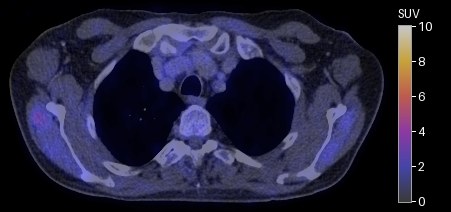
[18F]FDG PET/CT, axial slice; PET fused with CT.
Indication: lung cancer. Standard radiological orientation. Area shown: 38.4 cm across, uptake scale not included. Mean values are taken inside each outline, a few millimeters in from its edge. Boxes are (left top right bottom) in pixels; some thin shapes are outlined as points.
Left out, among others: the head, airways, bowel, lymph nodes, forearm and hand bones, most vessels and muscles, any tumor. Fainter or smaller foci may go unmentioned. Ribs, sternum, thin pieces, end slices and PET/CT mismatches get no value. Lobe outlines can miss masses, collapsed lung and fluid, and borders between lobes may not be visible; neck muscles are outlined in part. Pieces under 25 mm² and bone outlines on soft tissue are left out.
Thoracic level.
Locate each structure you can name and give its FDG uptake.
Structures:
- Left upper lobe: (207 60 292 154); SUVmean 0.3
- Right upper lobe: (95 52 183 165); SUVmean 0.4
- Left thyroid lobe: (200 51 216 75)
- Right thyroid lobe: (194 51 199 69)
- Left deep back muscles: (203 158 234 182); SUVmean 0.7
- Right deep back muscles: (161 160 192 183); SUVmean 0.9
- Left clavicle: (211 32 230 53); SUVmean 1.0
- Right clavicle: (160 39 175 52)
- Left scapula: outline 338,104 343,105 345,111 333,122 329,140 316,161 315,168 319,174 313,178 298,176 279,182 278,177 284,170 298,173 312,162 328,133 327,111; SUVmean 1.1
- Right scapula: outline 52,101 65,109 63,130 78,160 95,176 99,176 102,173 100,167 104,167 112,184 85,180 81,176 81,170 61,134 59,120 47,108; SUVmean 1.3
- Sternum: (160 24 218 41)
- Vertebrae (parts of two levels): (179 106 211 136) and (161 141 188 166) and (203 141 215 148) and (186 147 212 166) and (215 149 232 163); SUVmean 1.7
- Right ribs: (133 37 150 52) and (95 63 114 88) and (89 117 95 137) and (153 138 175 162) and (104 161 138 176)
- Left ribs: (238 38 262 59) and (286 75 299 100) and (283 133 295 148) and (230 151 260 166)